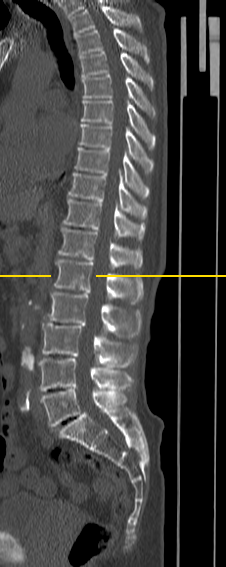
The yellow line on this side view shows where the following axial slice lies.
The line runs through the body of L1.
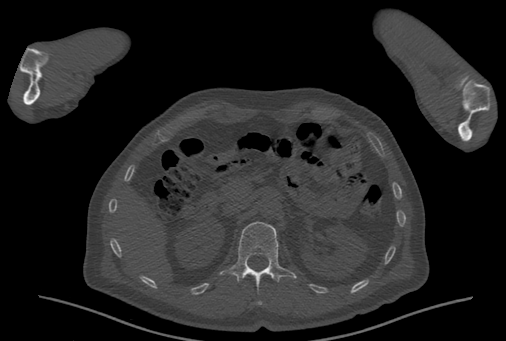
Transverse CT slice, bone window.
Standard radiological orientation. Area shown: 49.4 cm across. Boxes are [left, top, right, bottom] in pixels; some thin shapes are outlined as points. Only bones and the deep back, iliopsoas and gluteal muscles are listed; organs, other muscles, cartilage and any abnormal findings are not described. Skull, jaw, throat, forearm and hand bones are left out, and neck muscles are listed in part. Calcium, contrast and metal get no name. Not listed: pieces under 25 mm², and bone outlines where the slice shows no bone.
On this slice:
L1: [220, 222, 296, 285]
Left rib 7: [368, 133, 384, 155]
Left rib 8: [392, 182, 400, 198]
Left rib 9: [397, 211, 405, 225]
Left rib 10: [385, 246, 394, 264]
Left rib 11: [351, 280, 368, 292]
Left rib 12: [309, 283, 327, 292]
Right rib 7: [157, 131, 165, 141]
Right rib 8: [124, 165, 134, 181]
Right rib 9: [109, 199, 116, 212]
Right rib 10: [111, 239, 120, 256]
Right rib 11: [140, 276, 156, 287]
Right rib 12: [191, 283, 208, 293]
Left humerus: [458, 80, 490, 141]
Right humerus: [20, 48, 48, 105]
Left paraspinal muscles: [263, 279, 333, 313]
Right paraspinal muscles: [183, 279, 253, 313]